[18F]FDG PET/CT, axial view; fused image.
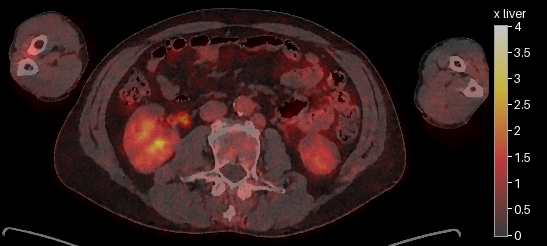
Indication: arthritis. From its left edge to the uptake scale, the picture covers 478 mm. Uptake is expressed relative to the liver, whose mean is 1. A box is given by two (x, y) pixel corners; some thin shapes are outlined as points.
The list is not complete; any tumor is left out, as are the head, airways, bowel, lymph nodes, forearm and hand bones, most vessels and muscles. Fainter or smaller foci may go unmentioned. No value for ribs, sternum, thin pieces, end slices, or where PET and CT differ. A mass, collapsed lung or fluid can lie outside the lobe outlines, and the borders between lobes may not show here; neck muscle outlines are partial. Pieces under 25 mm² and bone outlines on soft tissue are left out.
Abdominal level.
On this slice:
- Left kidney: (299, 135)-(338, 172); mean uptake 1.2 times the liver's
- Right kidney: (123, 104)-(177, 171); mean uptake 1.5 times the liver's
- Aorta: (233, 97)-(254, 114); mean uptake 0.9 times the liver's
- Inferior vena cava: (199, 101)-(225, 120); mean uptake 0.6 times the liver's
- Left deep back muscles: (238, 190)-(310, 227); mean uptake 0.3 times the liver's
- Right deep back muscles: (152, 184)-(224, 224); mean uptake 0.2 times the liver's
- Left psoas: (265, 133)-(288, 178); mean uptake 0.2 times the liver's
- Right psoas: (175, 128)-(205, 169); mean uptake 0.3 times the liver's
- Vertebrae (parts of two levels): (201, 124)-(283, 195) and (218, 184)-(223, 192) and (238, 187)-(245, 197) and (224, 207)-(231, 215); mean uptake 0.7 times the liver's
Increased uptake in or close to the right kidney lies at (140, 123)-(152, 138) and (148, 139)-(165, 153); highest among them: peak uptake 3.0 times the liver's mean.
There is increased uptake at (181, 119)-(187, 123) (peak uptake 2.7 times the liver's mean).